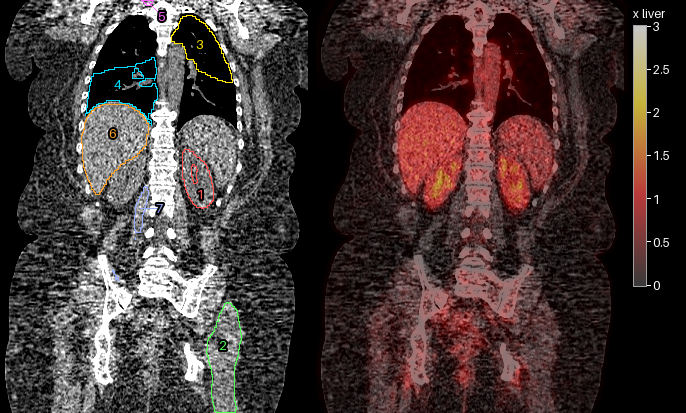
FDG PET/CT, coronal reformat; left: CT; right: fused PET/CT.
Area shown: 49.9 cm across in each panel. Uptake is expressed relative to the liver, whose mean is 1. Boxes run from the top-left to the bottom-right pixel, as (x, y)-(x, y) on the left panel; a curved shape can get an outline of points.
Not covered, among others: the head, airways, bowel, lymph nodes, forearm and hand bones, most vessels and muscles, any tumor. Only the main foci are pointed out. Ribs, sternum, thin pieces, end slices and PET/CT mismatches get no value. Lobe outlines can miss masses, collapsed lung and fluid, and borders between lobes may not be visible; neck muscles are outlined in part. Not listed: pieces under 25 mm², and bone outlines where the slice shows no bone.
The plane lies in the back part of the trunk.
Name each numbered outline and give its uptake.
1: left kidney, mean uptake 1.2 times the liver's
2: left gluteus maximus, mean uptake 0.2 times the liver's
3: left upper lobe, mean uptake 0.3 times the liver's
4: right lower lobe, mean uptake 0.3 times the liver's
5: right deep back muscles
6: liver, here 1.1 times the whole liver's mean
7: right psoas and iliacus, mean uptake 0.2 times the liver's
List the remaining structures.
Right adrenal gland: (143, 146)-(146, 153)
Right kidney: (107, 155)-(145, 207); mean uptake 1.2 times the liver's
Left lower lobe: (178, 70)-(235, 131) and (185, 70)-(188, 77); mean uptake 0.3 times the liver's
Right middle lobe: (93, 69)-(107, 72)
Right upper lobe: (93, 16)-(156, 69); mean uptake 0.2 times the liver's
Spleen: (183, 117)-(235, 188); mean uptake 0.8 times the liver's
Aorta: (168, 44)-(184, 112); mean uptake 0.8 times the liver's
Left deep back muscles: (169, 0)-(178, 3)
Right gluteus maximus: (52, 300)-(78, 412); mean uptake 0.2 times the liver's
Left gluteus medius: (200, 272)-(224, 323); mean uptake 0.2 times the liver's
Right gluteus medius: (75, 259)-(101, 314); mean uptake 0.2 times the liver's
Left psoas: (175, 183)-(187, 242); mean uptake 0.2 times the liver's
Left ilium: outline (209, 264) (217, 268) (208, 278) (199, 294) (196, 314) (189, 318) (180, 312) (185, 296) (190, 289) (192, 278) (198, 278) (203, 274); mean uptake 0.5 times the liver's
Left hip bone: (183, 343)-(203, 380); mean uptake 0.3 times the liver's
Right ilium and ischium: (92, 253)-(121, 384); mean uptake 0.4 times the liver's
Sacrum: (138, 267)-(190, 309) and (120, 290)-(132, 307); mean uptake 0.4 times the liver's
Left scapula: outline (232, 0) (242, 0) (237, 9) (237, 17) (246, 28) (246, 39) (243, 39) (239, 33) (235, 16) (220, 5) (221, 3) (229, 3); mean uptake 0.3 times the liver's
Right scapula: outline (89, 0) (103, 0) (93, 9) (89, 22) (83, 24) (80, 18) (82, 13) (85, 13) (89, 8); mean uptake 0.3 times the liver's
Vertebrae (parts of 14 levels): (151, 1)-(170, 11) and outline (177, 6) (181, 6) (181, 8) (177, 14) (171, 16) (171, 24) (154, 25) (154, 18) (144, 12) (144, 9) (150, 12) (151, 10) (152, 12) (156, 10) (158, 20) (164, 22) (168, 18) (166, 10) (174, 9) and (156, 26)-(170, 40) and (158, 41)-(168, 52) and (158, 53)-(164, 55) and (152, 103)-(174, 115) and (154, 117)-(173, 131) and (151, 132)-(171, 145) and (149, 149)-(175, 164) and (149, 167)-(175, 184) and (150, 186)-(173, 204) and (149, 206)-(156, 216) and (165, 206)-(172, 216) and (145, 227)-(153, 236) and (167, 228)-(174, 238) and (143, 248)-(152, 257) and (164, 249)-(176, 261) and (147, 256)-(167, 264); mean uptake 0.6 times the liver's
Right ribs: (131, 9)-(143, 14) and (149, 22)-(153, 28) and (106, 23)-(117, 33) and (96, 45)-(101, 52) and (89, 62)-(95, 68) and (85, 76)-(89, 82) and (82, 92)-(86, 97) and (82, 104)-(85, 110) and (79, 122)-(82, 128) and (77, 142)-(81, 151) and (77, 164)-(81, 172) and (85, 185)-(89, 192)
Left ribs: (182, 6)-(192, 12) and (205, 19)-(215, 30) and (173, 23)-(176, 27) and (220, 44)-(226, 53) and (230, 62)-(234, 71) and (233, 79)-(238, 85) and (235, 94)-(240, 100) and (236, 107)-(241, 115) and (237, 122)-(241, 131) and (238, 139)-(242, 148) and (236, 163)-(240, 172) and (227, 186)-(231, 192) and (216, 199)-(219, 204)